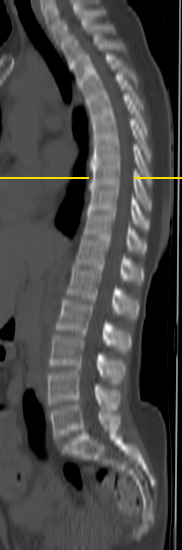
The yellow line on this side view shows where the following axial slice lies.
The line crosses the T9 vertebral body.
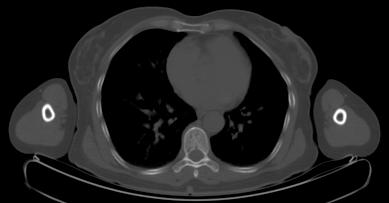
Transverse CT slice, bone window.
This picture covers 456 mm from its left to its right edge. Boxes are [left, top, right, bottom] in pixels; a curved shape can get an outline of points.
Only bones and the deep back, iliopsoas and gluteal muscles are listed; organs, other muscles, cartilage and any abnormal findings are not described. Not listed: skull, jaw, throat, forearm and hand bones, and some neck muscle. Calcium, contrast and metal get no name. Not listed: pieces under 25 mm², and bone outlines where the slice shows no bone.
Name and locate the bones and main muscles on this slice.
[{"structure": "part of T8", "location": "[194, 169, 197, 176]"}, {"structure": "T9 vertebra", "location": "[173, 127, 218, 172]"}, {"structure": "left 4th rib", "location": "[253, 41, 269, 55]"}, {"structure": "left 5th rib", "location": "[282, 73, 290, 85]"}, {"structure": "left 6th rib", "location": "[289, 93, 294, 107]"}, {"structure": "left 7th rib", "location": "[284, 115, 288, 127]"}, {"structure": "left 8th rib", "location": "[271, 141, 281, 156]"}, {"structure": "left 9th rib", "location": "[233, 165, 259, 172]"}, {"structure": "right 4th rib", "location": "[109, 32, 134, 59]"}, {"structure": "right 5th rib", "location": "[97, 75, 103, 91]"}, {"structure": "right 6th rib", "location": "[96, 102, 101, 117]"}, {"structure": "right 7th rib", "location": "[102, 123, 109, 140]"}, {"structure": "right 8th rib", "location": "[111, 150, 127, 168]"}, {"structure": "right 9th rib", "location": "[142, 167, 166, 174]"}, {"structure": "sternum", "location": "[177, 22, 204, 31]"}, {"structure": "left humerus", "location": "[333, 108, 346, 124]"}, {"structure": "right humerus", "location": "[41, 103, 54, 121]"}, {"structure": "left deep back muscles", "location": "[200, 168, 230, 181]"}, {"structure": "right deep back muscles", "location": "[164, 167, 191, 181]"}]